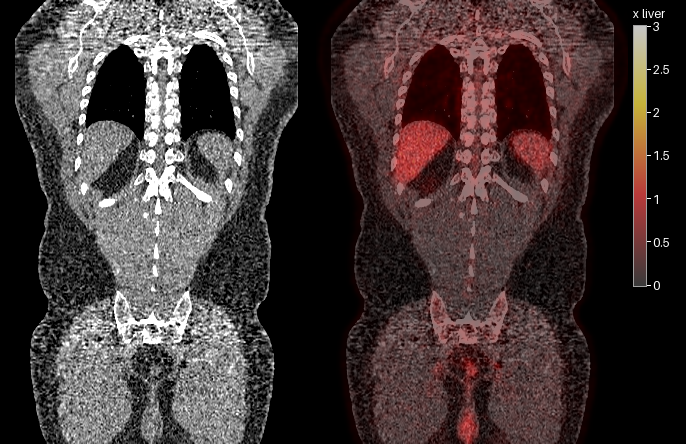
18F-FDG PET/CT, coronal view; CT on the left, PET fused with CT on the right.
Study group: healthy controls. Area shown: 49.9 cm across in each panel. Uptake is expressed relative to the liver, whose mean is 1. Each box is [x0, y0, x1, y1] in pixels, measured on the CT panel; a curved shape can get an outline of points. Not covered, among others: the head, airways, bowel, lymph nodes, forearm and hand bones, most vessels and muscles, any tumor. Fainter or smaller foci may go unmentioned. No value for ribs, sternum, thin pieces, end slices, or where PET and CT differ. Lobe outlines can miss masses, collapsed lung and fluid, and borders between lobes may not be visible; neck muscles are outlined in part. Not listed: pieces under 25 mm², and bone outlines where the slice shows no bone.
The plane lies in the back part of the trunk.
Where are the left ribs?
At [194, 31, 222, 43] and [181, 45, 190, 53] and [222, 54, 231, 63] and [174, 62, 181, 71] and [227, 72, 235, 81] and [172, 78, 177, 90] and [230, 86, 236, 97] and [174, 94, 177, 105] and [233, 107, 239, 116] and [174, 108, 179, 122] and [236, 129, 242, 140] and [174, 129, 179, 141] and [175, 151, 182, 160] and [233, 152, 240, 165] and outline 177,176 184,177 190,185 201,190 210,198 204,200 203,198 197,197 190,188 177,181 and [224, 179, 231, 191].
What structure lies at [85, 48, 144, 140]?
Right lower lobe, mean uptake 0.3 times the liver's.
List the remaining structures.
Right deep back muscles: [98, 202, 154, 318] and [136, 7, 159, 46]; mean uptake 0.2 times the liver's
Right gluteus maximus: [58, 299, 129, 443]; mean uptake 0.2 times the liver's
Left deep back muscles: [155, 186, 215, 318] and [166, 4, 187, 46]; mean uptake 0.2 times the liver's
Left scapula: outline 231,18 233,18 240,26 246,47 252,56 253,69 251,74 247,68 246,48 243,38 239,33 238,26 and [214, 0, 233, 12]; mean uptake 0.4 times the liver's
Sacrum: [122, 312, 181, 343]; mean uptake 0.4 times the liver's
Left ilium: [172, 292, 190, 330]; mean uptake 0.4 times the liver's
Vertebrae (parts of 15 levels): [159, 10, 162, 18] and [160, 26, 164, 34] and [155, 40, 170, 50] and [143, 48, 180, 62] and [152, 62, 156, 74] and [167, 62, 171, 74] and [150, 82, 156, 94] and [167, 82, 171, 94] and [149, 98, 157, 112] and [166, 98, 173, 112] and [151, 116, 158, 128] and [165, 116, 172, 126] and [149, 132, 156, 144] and [166, 132, 172, 144] and [147, 149, 154, 163] and [165, 149, 172, 163] and [144, 166, 175, 197] and [143, 188, 149, 200] and [166, 189, 170, 200] and [155, 199, 159, 213] and [144, 212, 146, 216] and [155, 221, 157, 232] and [154, 245, 157, 257] and [153, 267, 156, 274]; mean uptake 0.5 times the liver's
Left lower lobe: [179, 45, 235, 140]; mean uptake 0.3 times the liver's
Right scapula: outline 85,0 109,0 81,32 81,50 76,59 76,68 69,77 68,63 71,57 75,56 79,50 80,31 85,23 94,17 93,7 88,5; mean uptake 0.3 times the liver's
Left gluteus maximus: [173, 300, 243, 443]; mean uptake 0.2 times the liver's
Spleen: [196, 133, 232, 170]; mean uptake 0.7 times the liver's
Liver: [79, 122, 132, 182]; mean uptake on this slice 1.0 times the whole liver's mean
Right ribs: [124, 35, 139, 44] and [133, 47, 143, 56] and [94, 51, 104, 63] and [144, 63, 150, 71] and [87, 72, 95, 83] and [147, 78, 150, 88] and [82, 86, 90, 94] and [146, 92, 150, 105] and [80, 100, 87, 107] and [145, 108, 149, 121] and [80, 114, 84, 124] and [144, 132, 147, 138] and [77, 133, 82, 144] and [140, 151, 145, 159] and [75, 157, 79, 169] and [134, 174, 142, 184] and [82, 182, 86, 192] and [100, 198, 115, 206]
Right ilium: [113, 292, 130, 329]; mean uptake 0.4 times the liver's
Right upper lobe: [113, 45, 125, 52]